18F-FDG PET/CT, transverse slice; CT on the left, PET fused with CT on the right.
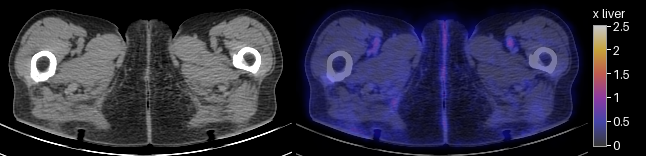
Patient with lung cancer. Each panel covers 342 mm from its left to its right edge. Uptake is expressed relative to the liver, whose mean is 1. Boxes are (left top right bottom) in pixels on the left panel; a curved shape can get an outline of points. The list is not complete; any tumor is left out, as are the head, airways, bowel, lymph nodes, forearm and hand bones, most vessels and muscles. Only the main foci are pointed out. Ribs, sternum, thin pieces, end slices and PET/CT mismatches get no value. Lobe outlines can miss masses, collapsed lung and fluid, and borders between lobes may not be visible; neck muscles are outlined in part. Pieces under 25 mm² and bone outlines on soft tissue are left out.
Level of the upper thighs, below the pelvic bones.
Anatomy and uptake:
Left gluteus maximus: (193 82 257 126); mean uptake 0.3 times the liver's
Right gluteus maximus: (32 89 103 124); mean uptake 0.3 times the liver's
Left femur: (233 47 260 72); mean uptake 0.3 times the liver's
Right femur: (31 50 56 82); mean uptake 0.3 times the liver's